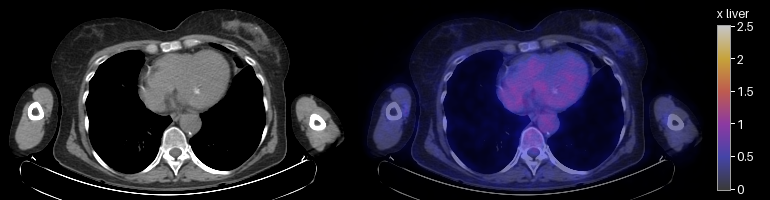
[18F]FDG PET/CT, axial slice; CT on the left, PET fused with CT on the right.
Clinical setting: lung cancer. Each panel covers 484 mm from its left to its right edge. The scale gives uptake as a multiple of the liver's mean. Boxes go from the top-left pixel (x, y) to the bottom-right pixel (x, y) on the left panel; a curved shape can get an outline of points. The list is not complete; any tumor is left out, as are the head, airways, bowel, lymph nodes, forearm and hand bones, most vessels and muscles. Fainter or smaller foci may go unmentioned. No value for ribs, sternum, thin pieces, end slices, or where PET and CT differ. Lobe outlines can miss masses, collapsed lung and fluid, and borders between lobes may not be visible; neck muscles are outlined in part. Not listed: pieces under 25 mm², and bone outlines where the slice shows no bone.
Chest.
Anatomy and uptake:
- Lower lobe of the left lung: (190, 66) to (264, 170); about 0.2 x liver
- Lower lobe of the right lung: (89, 103) to (171, 172); about 0.2 x liver
- Middle lobe of the right lung: (86, 50) to (143, 117); about 0.2 x liver
- Upper lobe of the left lung: (212, 44) to (226, 51) and (235, 58) to (241, 66)
- Upper lobe of the right lung: (116, 53) to (126, 55)
- Heart muscle: outline (203, 51) (213, 51) (221, 55) (228, 63) (230, 77) (222, 97) (212, 106) (199, 109) (194, 105) (210, 100) (221, 86) (224, 69) (220, 61) (212, 56) (204, 56) (197, 61) (189, 75) (180, 84) (179, 91) (175, 83) (186, 65)
- Left atrium: (179, 94) to (192, 104)
- Right atrium: (136, 72) to (173, 110); about 0.7 x liver
- Left ventricle: (180, 57) to (223, 104); about 0.7 x liver
- Right ventricle: (153, 52) to (197, 84); about 0.7 x liver
- Aorta: (180, 114) to (201, 134); about 0.7 x liver
- Left paraspinal muscles: (179, 164) to (207, 180); about 0.3 x liver
- Right paraspinal muscles: (145, 165) to (171, 179); about 0.3 x liver
- Left humerus: (310, 113) to (324, 129); about 0.2 x liver
- Right humerus: (28, 102) to (43, 119); about 0.3 x liver
- Sternum: (160, 42) to (179, 51)
- Vertebrae (parts of two levels): (162, 127) to (189, 159) and (166, 159) to (182, 173); about 0.7 x liver
- Right ribs: (95, 57) to (105, 64) and (86, 72) to (93, 81) and (83, 91) to (87, 102) and (85, 117) to (88, 131) and (145, 148) to (162, 170) and (93, 152) to (113, 172)
- Left ribs: (226, 45) to (237, 51) and (246, 57) to (255, 65) and (257, 75) to (263, 84) and (263, 98) to (267, 110) and (259, 127) to (266, 145) and outline (189, 146) (196, 158) (204, 165) (217, 171) (228, 172) (214, 173) (203, 169) (191, 158) (187, 151)